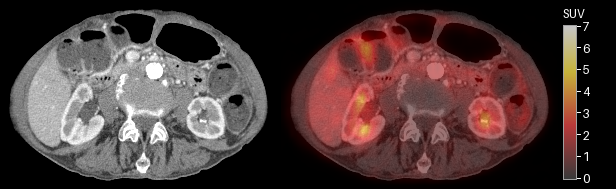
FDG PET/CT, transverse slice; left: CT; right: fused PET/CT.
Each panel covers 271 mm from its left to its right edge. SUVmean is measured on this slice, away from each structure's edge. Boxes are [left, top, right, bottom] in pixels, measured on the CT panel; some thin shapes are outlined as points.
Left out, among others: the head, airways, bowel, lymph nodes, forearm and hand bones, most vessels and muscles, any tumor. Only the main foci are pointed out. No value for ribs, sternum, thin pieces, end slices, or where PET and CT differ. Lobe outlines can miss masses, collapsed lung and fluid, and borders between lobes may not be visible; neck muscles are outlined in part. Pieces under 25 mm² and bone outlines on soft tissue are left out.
Abdominal level.
Outlined structures:
- Left kidney: [186, 98, 224, 138]; SUVmean 2.2, above the liver
- Right kidney: [60, 82, 104, 144]; SUVmean 2.7, above the liver
- Liver: [26, 53, 70, 146]; SUVmean 1.9
- Stomach: [157, 22, 219, 63]; SUVmean 0.4, well below the liver
- Aorta: [146, 62, 162, 78]; SUVmean 1.6, below the liver
- Left deep back muscles: [152, 141, 205, 175]; SUVmean 0.7
- Right deep back muscles: [79, 142, 135, 175]; SUVmean 0.6
- Left psoas: [174, 88, 190, 121]; SUVmean 1.0
- Right psoas: [99, 87, 116, 120]; SUVmean 0.9
- Vertebrae (parts of two levels): [116, 75, 125, 98] and outline 123,104 133,105 137,110 161,108 162,112 159,117 145,112 132,115 130,118 135,127 126,130 124,140 120,140 120,127 128,117 and [154, 121, 167, 141] and [126, 130, 138, 141] and [151, 131, 161, 143] and [136, 153, 148, 172]
Increased uptake in or close to the right kidney lies at [80, 126, 86, 132]; peak SUV 4.4 in this picture.